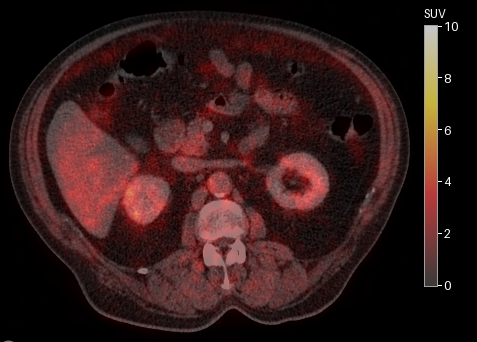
18F-FDG PET/CT, axial slice; fused image.
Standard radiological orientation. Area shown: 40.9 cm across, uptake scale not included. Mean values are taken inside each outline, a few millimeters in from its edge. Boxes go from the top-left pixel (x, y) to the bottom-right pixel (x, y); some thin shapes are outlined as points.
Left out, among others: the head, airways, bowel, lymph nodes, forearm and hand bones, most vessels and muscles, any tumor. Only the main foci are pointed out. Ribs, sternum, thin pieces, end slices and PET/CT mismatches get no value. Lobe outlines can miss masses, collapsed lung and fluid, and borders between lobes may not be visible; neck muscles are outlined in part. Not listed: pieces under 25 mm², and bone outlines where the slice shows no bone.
The slice passes through the abdomen.
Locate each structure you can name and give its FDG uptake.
Structures:
- Left kidney: (266, 152) to (328, 208); SUVmean about 2.4, above the liver
- Right kidney: (123, 174) to (168, 224); SUVmean about 2.7, above the liver
- Liver: (46, 100) to (136, 237); SUVmean about 2.0
- Pancreas: (182, 117) to (208, 154); SUVmean about 2.1, similar to the liver
- Aorta: (208, 172) to (230, 196); SUVmean about 2.2, similar to the liver
- Inferior vena cava: (171, 157) to (199, 171); SUVmean about 1.9, similar to the liver
- Left deep back muscles: (234, 252) to (305, 304); SUVmean about 1.3
- Right deep back muscles: (149, 263) to (219, 310); SUVmean about 1.2
- Left psoas: (248, 209) to (264, 237); SUVmean about 2.1
- Right psoas: (183, 215) to (193, 245)
- Vertebrae (parts of two levels): (199, 200) to (245, 262) and (203, 243) to (214, 265) and (228, 249) to (236, 264) and (209, 251) to (222, 264) and (223, 275) to (228, 287)
- Right rib: (139, 268) to (147, 273)
Increased uptake in or close to the right kidney lies at (126, 187) to (133, 195) and (133, 211) to (138, 217); brightest of these: peak SUV 5.1 in this picture.